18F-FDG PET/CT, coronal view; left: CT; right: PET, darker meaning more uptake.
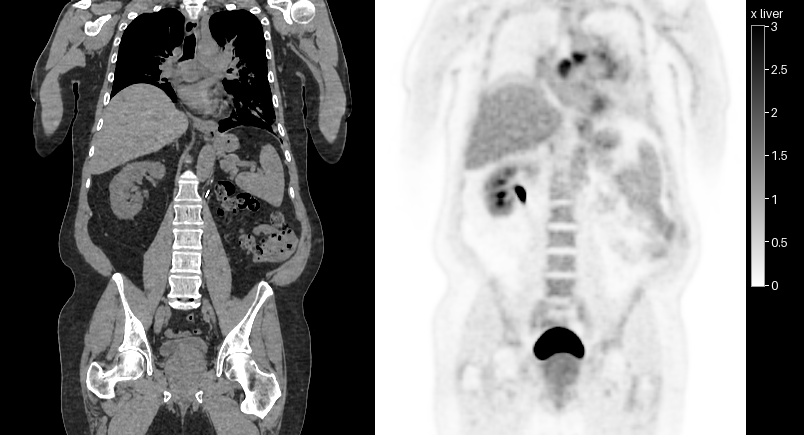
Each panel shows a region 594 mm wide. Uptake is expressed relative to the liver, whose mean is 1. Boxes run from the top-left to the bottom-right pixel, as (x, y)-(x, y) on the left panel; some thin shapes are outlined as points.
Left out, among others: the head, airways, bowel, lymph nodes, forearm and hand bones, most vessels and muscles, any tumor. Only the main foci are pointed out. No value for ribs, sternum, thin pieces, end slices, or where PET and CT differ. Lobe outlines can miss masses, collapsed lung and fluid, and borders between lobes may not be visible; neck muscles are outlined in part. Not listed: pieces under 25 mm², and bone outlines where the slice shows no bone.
The plane lies in the middle of the trunk.
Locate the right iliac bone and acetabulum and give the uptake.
Outline (116, 272) (119, 272) (123, 280) (125, 295) (130, 308) (143, 325) (149, 349) (150, 367) (152, 368) (152, 372) (149, 375) (144, 359) (143, 361) (137, 355) (121, 352) (120, 347) (125, 339) (127, 316) (117, 284) (112, 277); about 0.6 x liver.
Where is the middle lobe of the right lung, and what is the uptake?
At (113, 69)-(161, 88); about 0.4 x liver.
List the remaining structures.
Left iliac vein: (203, 299)-(214, 321)
Left humerus: (291, 0)-(314, 24); about 0.3 x liver
Pulmonary artery: (205, 54)-(226, 69) and (163, 67)-(177, 77); about 1.0 x liver
Left iliac bone and acetabulum: outline (261, 281) (264, 281) (270, 287) (272, 293) (263, 300) (252, 319) (249, 336) (247, 337) (247, 343) (251, 351) (247, 355) (234, 355) (229, 359) (224, 359) (220, 375) (216, 375) (217, 359) (222, 344) (228, 332) (243, 318) (254, 302) (256, 290); about 0.6 x liver
Right kidney: (109, 163)-(165, 219); about 1.5 x liver
Right ribs: (153, 6)-(161, 11) and (128, 12)-(137, 18) and (120, 23)-(126, 30) and (115, 38)-(120, 44) and (111, 54)-(116, 62) and (108, 72)-(114, 81) and (104, 92)-(108, 104) and (97, 119)-(102, 129) and (90, 146)-(94, 154) and (86, 179)-(89, 186)
Left ischiopubic ramus: (196, 391)-(202, 402)
Stomach with its contents: (216, 136)-(238, 153); about 1.2 x liver
Spleen: (235, 145)-(283, 207); about 0.8 x liver
Left gluteus minimus: (250, 313)-(267, 367); about 0.3 x liver
Left femur: (226, 353)-(279, 418); about 0.3 x liver
Liver: (91, 83)-(187, 175); mean uptake on this slice 1.1 times the whole liver's mean
Vertebrae (parts of 8 levels): (184, 0)-(207, 3) and (185, 4)-(202, 18) and (180, 170)-(194, 178) and (177, 182)-(200, 200) and (174, 205)-(202, 223) and (173, 228)-(202, 248) and (170, 252)-(200, 273) and (168, 275)-(201, 296); about 1.0 x liver
Left ribs: (226, 4)-(235, 9) and (250, 7)-(260, 12) and (262, 18)-(268, 24) and (264, 31)-(270, 39) and (266, 48)-(270, 58) and (268, 72)-(273, 81) and (273, 95)-(278, 106) and (279, 124)-(283, 135) and (286, 149)-(290, 160) and (291, 187)-(293, 195)
Left atrium: (180, 82)-(214, 110); about 0.9 x liver
Lower lobe of the right lung: outline (140, 82) (148, 82) (149, 83) (155, 83) (155, 84) (156, 85) (165, 85) (166, 84) (166, 83) (167, 83) (167, 84) (169, 86) (170, 86) (170, 87) (172, 89) (172, 90) (173, 91) (173, 93) (174, 94) (174, 96) (175, 97) (175, 102) (172, 102) (172, 100) (171, 99) (169, 99) (169, 98) (167, 96) (167, 95) (165, 93) (165, 92) (164, 91) (163, 91) (161, 88) (157, 88) (155, 85) (151, 85) (150, 84) (149, 84) (149, 83) (148, 82) and (110, 83)-(132, 97)
Right iliac vein: (155, 306)-(167, 331)
Right ischiopubic ramus: (164, 391)-(171, 400)
Lower lobe of the left lung: (218, 92)-(273, 132); about 0.4 x liver
Upper lobe of the right lung: (116, 10)-(183, 71); about 0.2 x liver
Right iliac artery: (156, 312)-(157, 318)
Right gluteus minimus: outline (119, 306) (124, 311) (126, 321) (123, 337) (114, 356) (100, 362) (109, 352) (114, 339); about 0.3 x liver
Portal or splenic vein: (238, 163)-(254, 170) and (222, 158)-(231, 162)
Left gluteus medius: (262, 297)-(280, 365); about 0.3 x liver
Upper lobe of the left lung: (209, 10)-(271, 102); about 0.4 x liver
Pancreas: (221, 157)-(238, 176); about 0.6 x liver
Right scapula: (85, 15)-(109, 36) and (75, 0)-(90, 9); about 0.4 x liver
Right iliopsoas muscle: outline (168, 207) (171, 207) (173, 217) (169, 226) (172, 233) (166, 282) (150, 311) (149, 320) (144, 324) (131, 308) (125, 288) (125, 280) (127, 278) (132, 281) (140, 290) (146, 289) (144, 267) (147, 255); about 0.3 x liver
Right gluteus medius: (89, 281)-(117, 362); about 0.3 x liver
Left iliopsoas muscle: outline (204, 205) (208, 209) (208, 214) (220, 239) (227, 268) (229, 269) (229, 293) (227, 294) (227, 299) (232, 302) (238, 297) (242, 297) (248, 290) (255, 290) (255, 298) (249, 308) (235, 326) (227, 331) (223, 329) (221, 318) (207, 286) (203, 242) (203, 233) (206, 226) (203, 219); about 0.3 x liver
Left scapula: (268, 0)-(292, 24); about 0.4 x liver
Right adrenal: (173, 139)-(178, 150)
Sacrum: (169, 300)-(198, 308); about 0.8 x liver
Aorta: (196, 145)-(214, 182) and (197, 41)-(216, 55); about 0.9 x liver
Right femur: (86, 350)-(143, 399); about 0.2 x liver
Bladder: (160, 338)-(206, 359); peak above the display maximum of 3 x liver
Increased uptake in or close to the bladder lies at (158, 327)-(208, 359); peak above the display maximum of 3 x liver. On PET there is increased uptake at (120, 192)-(131, 207), (122, 180)-(129, 184) and (139, 186)-(150, 201), in or next to the right kidney (brightest of these: peak above the display maximum of 3 x liver). The bladder's area of uptake on PET is larger than its outline on the CT.
A focus of increased uptake lies in the chest, near the midline, next to the aorta and the pulmonary artery, at (182, 53)-(209, 69); peak above the display maximum of 3 x liver. There is a focus of increased uptake in the chest, left of the midline, next to the upper lobe of the left lung and the pulmonary artery (up to 2.1 x liver), at (225, 51)-(242, 78). Focal uptake in the chest, left of the midline, next to the pulmonary artery and the upper lobe of the left lung, at (219, 51)-(222, 52): up to 1.4 x liver.